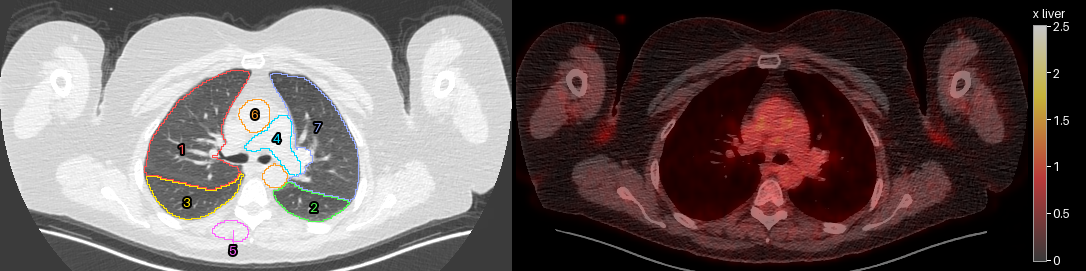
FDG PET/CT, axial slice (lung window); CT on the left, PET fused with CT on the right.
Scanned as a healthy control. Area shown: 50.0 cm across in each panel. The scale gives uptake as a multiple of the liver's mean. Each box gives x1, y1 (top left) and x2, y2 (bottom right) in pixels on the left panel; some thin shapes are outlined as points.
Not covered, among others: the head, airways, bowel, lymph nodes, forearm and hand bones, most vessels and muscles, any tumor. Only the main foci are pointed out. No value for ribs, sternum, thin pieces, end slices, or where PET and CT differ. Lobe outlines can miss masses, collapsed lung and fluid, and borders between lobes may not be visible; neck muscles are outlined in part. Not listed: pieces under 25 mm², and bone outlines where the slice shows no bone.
Chest.
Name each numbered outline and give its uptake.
1: upper lobe of the right lung, about 0.2 x liver
2: lower lobe of the left lung, about 0.3 x liver
3: lower lobe of the right lung, about 0.2 x liver
4: pulmonary artery, about 0.8 x liver
5: right paraspinal muscles, about 0.4 x liver
6: aorta, about 0.9 x liver
7: upper lobe of the left lung, about 0.2 x liver
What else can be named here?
Left paraspinal muscles: x1=257 y1=222 x2=293 y2=241; about 0.4 x liver
Left humerus: x1=434 y1=70 x2=454 y2=97; about 0.3 x liver
Right humerus: x1=50 y1=68 x2=71 y2=96; about 0.2 x liver
Left scapula: x1=347 y1=194 x2=395 y2=229
Right scapula: x1=101 y1=186 x2=148 y2=226
Sternum: x1=242 y1=54 x2=264 y2=67
Vertebra: x1=238 y1=180 x2=267 y2=205 and x1=235 y1=209 x2=270 y2=230; about 0.7 x liver
Right ribs: x1=146 y1=118 x2=159 y2=137 and x1=135 y1=158 x2=142 y2=188 and x1=157 y1=212 x2=179 y2=228
Left ribs: x1=348 y1=118 x2=362 y2=145 and x1=354 y1=177 x2=365 y2=210 and x1=307 y1=223 x2=330 y2=233